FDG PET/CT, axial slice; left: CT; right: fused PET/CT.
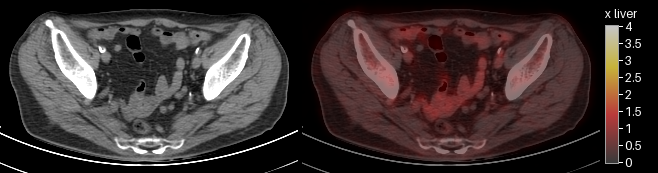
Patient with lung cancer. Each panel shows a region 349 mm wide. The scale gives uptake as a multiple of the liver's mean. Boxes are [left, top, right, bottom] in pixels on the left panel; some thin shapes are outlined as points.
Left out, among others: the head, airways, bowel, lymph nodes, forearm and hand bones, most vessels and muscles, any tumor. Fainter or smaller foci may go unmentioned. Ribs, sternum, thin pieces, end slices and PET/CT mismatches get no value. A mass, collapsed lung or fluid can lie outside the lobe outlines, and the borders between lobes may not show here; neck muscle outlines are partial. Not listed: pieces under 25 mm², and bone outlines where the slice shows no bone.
The slice passes through the pelvis.
Structures:
Left iliac artery: [195, 49, 200, 54]
Right iliac artery: [99, 46, 104, 53]
Left iliac vein: [191, 57, 199, 68]
Right iliac vein: [102, 53, 109, 62]
Left gluteus maximus: outline 258,103 263,103 261,112 244,126 196,145 187,144 190,138 219,118 239,113; mean uptake 0.3 times the liver's
Right gluteus maximus: outline 36,94 43,95 63,112 104,132 115,147 108,149 56,124 45,112; mean uptake 0.3 times the liver's
Left gluteus medius: outline 266,42 272,46 277,58 277,71 270,88 262,97 243,107 219,112 219,106 226,99 260,72; mean uptake 0.3 times the liver's
Right gluteus medius: outline 30,38 35,40 34,57 39,67 77,102 80,111 62,107 36,90 27,80 21,65 21,52; mean uptake 0.3 times the liver's
Left gluteus minimus: outline 257,36 265,40 257,70 236,88 224,94 224,88 248,63 252,43; mean uptake 0.3 times the liver's
Right gluteus minimus: outline 42,30 47,35 54,61 74,85 76,92 58,81 41,62 37,52 37,37; mean uptake 0.3 times the liver's
Left iliopsoas: outline 241,24 245,24 246,29 229,49 211,65 204,65 201,61 202,52; mean uptake 0.3 times the liver's
Right iliopsoas: outline 60,23 96,52 95,65 90,66 82,59 60,29; mean uptake 0.4 times the liver's
Left ilium: [204, 34, 249, 99]; mean uptake 0.5 times the liver's
Right ilium: outline 47,20 64,34 72,48 91,68 96,84 91,98 86,97 59,67 51,30 45,23; mean uptake 0.6 times the liver's
Sacrum: [115, 138, 183, 153]; mean uptake 0.3 times the liver's